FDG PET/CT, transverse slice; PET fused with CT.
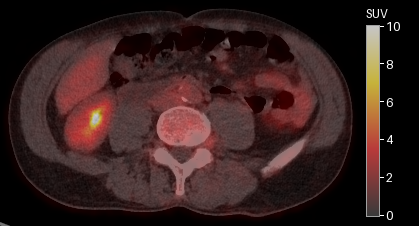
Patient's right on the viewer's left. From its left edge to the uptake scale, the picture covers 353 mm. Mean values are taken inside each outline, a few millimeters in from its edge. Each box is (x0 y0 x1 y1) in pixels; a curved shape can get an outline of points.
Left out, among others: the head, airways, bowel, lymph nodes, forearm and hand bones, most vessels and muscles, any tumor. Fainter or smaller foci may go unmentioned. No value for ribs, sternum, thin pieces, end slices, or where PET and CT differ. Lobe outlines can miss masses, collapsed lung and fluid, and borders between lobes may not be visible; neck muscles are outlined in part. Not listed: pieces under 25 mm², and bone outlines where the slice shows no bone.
Level of the iliac crests.
[{"structure": "right kidney", "location": "(64 93 112 150)"}, {"structure": "liver", "location": "(55 40 116 113)", "uptake": "SUVmean about 1.9"}, {"structure": "aorta", "location": "(180 87 197 99)"}, {"structure": "inferior vena cava", "location": "(153 94 176 109)"}, {"structure": "left deep back muscles", "location": "(189 163 254 205)", "uptake": "SUVmean about 0.8"}, {"structure": "right deep back muscles", "location": "(107 162 173 203)", "uptake": "SUVmean about 0.6"}, {"structure": "left psoas", "location": "(209 101 252 147)", "uptake": "SUVmean about 0.7"}, {"structure": "right psoas", "location": "(109 103 151 149)", "uptake": "SUVmean about 0.6"}, {"structure": "left ilium", "location": "outline 301,141 303,144 300,150 290,160 280,167 264,170 277,156"}, {"structure": "vertebrae (parts of two levels)", "location": "(156 106 209 145) and (198 149 211 161) and outline 159,150 165,151 180,164 188,162 197,153 205,158 203,165 194,167 184,178 182,193 176,192 177,180 172,169 155,158", "uptake": "SUVmean about 2.1"}]
Increased uptake in or close to the right kidney lies at (82 106 104 137); peak over SUV 10, where the scale ends.